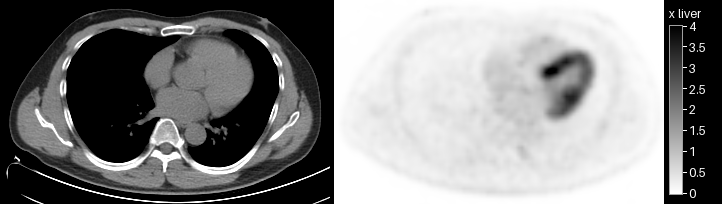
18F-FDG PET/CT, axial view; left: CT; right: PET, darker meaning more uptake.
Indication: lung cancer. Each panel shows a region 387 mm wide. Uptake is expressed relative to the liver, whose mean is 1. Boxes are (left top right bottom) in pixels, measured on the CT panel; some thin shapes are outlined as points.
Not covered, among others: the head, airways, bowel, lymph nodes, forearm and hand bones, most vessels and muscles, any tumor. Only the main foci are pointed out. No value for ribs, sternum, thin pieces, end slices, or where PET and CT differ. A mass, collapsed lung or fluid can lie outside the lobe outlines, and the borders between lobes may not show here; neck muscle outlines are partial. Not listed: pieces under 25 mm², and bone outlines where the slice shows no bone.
The slice passes through the chest.
Left lower lobe (190 103 272 166): mean uptake 0.4 times the liver's. The right lower lobe is at (66 78 158 161), mean uptake 0.3 times the liver's. Right middle lobe (68 29 177 96): mean uptake 0.2 times the liver's. The left upper lobe is at outline 227,30 238,30 250,35 263,44 272,57 278,78 278,90 273,104 264,102 247,106 259,86 262,76 261,61 253,50 244,48 228,36 225,33, mean uptake 0.2 times the liver's. Myocardium, (205 57 252 111), mean uptake 3.9 times the liver's. The left atrium is at (157 87 208 119), mean uptake 0.8 times the liver's. Right atrium (145 51 172 87): mean uptake 0.8 times the liver's. Left ventricle: (200 70 240 96). The right ventricle is at (183 40 235 68), mean uptake 0.9 times the liver's. Aorta (184 124 206 146) and (174 64 195 84): mean uptake 0.8 times the liver's. Left deep back muscles (169 161 197 182): mean uptake 0.3 times the liver's. Right deep back muscles, (135 159 161 181), mean uptake 0.4 times the liver's. The left scapula is at (270 112 298 141). Right scapula at (36 110 72 146). The sternum is at (161 25 194 35). Vertebrae (parts of two levels), (152 119 180 146) and (151 151 180 161) and (163 162 166 170), mean uptake 0.6 times the liver's. The right ribs are at (74 37 89 49) and (63 58 69 70) and (60 81 65 96) and (65 110 73 131) and outline 151,143 152,148 148,155 139,164 127,169 109,169 99,166 87,155 89,153 105,162 123,164 144,154. Left ribs: (255 36 268 47) and (273 55 281 66) and (279 76 283 89) and (269 104 277 124) and outline 181,145 190,159 198,164 216,168 231,166 253,149 255,151 237,169 214,174 194,168 181,153.